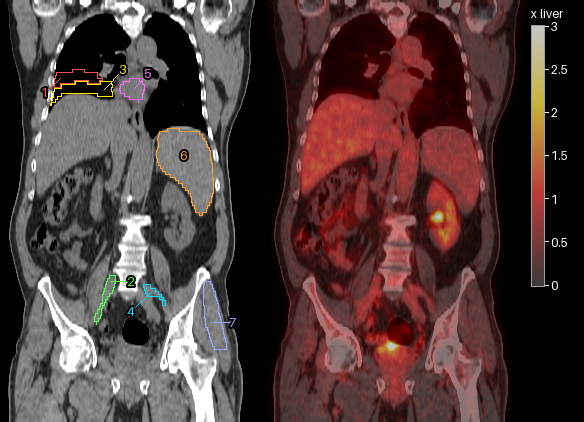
FDG PET/CT, coronal reformat; CT on the left, PET fused with CT on the right.
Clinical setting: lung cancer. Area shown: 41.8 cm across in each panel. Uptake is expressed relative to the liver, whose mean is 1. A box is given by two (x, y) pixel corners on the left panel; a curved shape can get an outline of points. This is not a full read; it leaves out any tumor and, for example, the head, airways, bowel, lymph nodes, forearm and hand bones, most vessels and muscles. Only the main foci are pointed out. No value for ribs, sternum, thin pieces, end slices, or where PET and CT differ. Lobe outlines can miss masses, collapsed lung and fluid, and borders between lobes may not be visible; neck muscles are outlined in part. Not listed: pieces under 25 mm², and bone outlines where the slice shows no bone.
The plane lies in the middle of the trunk.
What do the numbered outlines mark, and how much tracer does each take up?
1: right middle lobe, mean uptake 0.2 times the liver's
2: right iliac vein
3: right lower lobe, mean uptake 0.4 times the liver's
4: left iliac artery
5: left atrium, mean uptake 0.7 times the liver's
6: spleen, mean uptake 0.7 times the liver's
7: left gluteus medius, mean uptake 0.3 times the liver's
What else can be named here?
Right adrenal gland: (105, 159)-(109, 168)
Urinary bladder: (110, 344)-(147, 355); peak over 3 x liver, where the scale ends
Left kidney: (161, 184)-(194, 249); mean uptake 1.1 times the liver's
Liver: (37, 94)-(113, 193) and (125, 125)-(134, 149); here 1.1 times the whole liver's mean
Left lower lobe: (146, 84)-(206, 137) and (158, 84)-(163, 87); mean uptake 0.3 times the liver's
Left upper lobe: (144, 13)-(199, 90); mean uptake 0.3 times the liver's
Right upper lobe: (56, 16)-(129, 71); mean uptake 0.3 times the liver's
Aorta: (131, 131)-(153, 202) and (137, 38)-(156, 65); mean uptake 0.8 times the liver's
Right iliac artery: (89, 294)-(101, 324)
Left iliac vein: outline (138, 288) (141, 288) (147, 299) (158, 309) (158, 324) (151, 318) (148, 309) (141, 302) (138, 302) (136, 296); mean uptake 0.7 times the liver's
Inferior vena cava: (110, 100)-(131, 190); mean uptake 0.8 times the liver's
Pulmonary artery: (152, 59)-(167, 74) and (105, 69)-(109, 74)
Left deep back muscles: (141, 0)-(147, 5)
Right gluteus medius: (26, 300)-(41, 346); mean uptake 0.3 times the liver's
Left gluteus minimus: (192, 303)-(210, 352); mean uptake 0.4 times the liver's
Right gluteus minimus: (41, 300)-(54, 349); mean uptake 0.5 times the liver's
Left iliopsoas: (152, 250)-(193, 318); mean uptake 0.3 times the liver's
Right iliopsoas: outline (102, 259) (108, 259) (104, 283) (96, 302) (88, 309) (85, 327) (77, 327) (57, 305) (53, 291) (57, 291) (64, 300) (84, 300) (91, 272) (94, 271) (98, 263) (102, 262) and (52, 375)-(66, 393); mean uptake 0.3 times the liver's
Left ilium and acetabulum: outline (201, 266) (208, 272) (209, 277) (206, 277) (203, 281) (202, 287) (196, 294) (196, 299) (193, 303) (191, 333) (196, 349) (186, 349) (185, 346) (178, 346) (169, 356) (169, 362) (172, 366) (171, 371) (169, 368) (160, 368) (170, 322) (194, 296) (197, 272); mean uptake 0.5 times the liver's
Left inferior pubic (ischiopubic) ramus: (140, 378)-(148, 393)
Right ilium and acetabulum: outline (45, 275) (49, 278) (52, 299) (55, 300) (63, 315) (73, 325) (82, 328) (83, 331) (87, 331) (96, 353) (96, 365) (92, 365) (93, 359) (85, 349) (78, 349) (77, 346) (62, 346) (61, 334) (53, 321) (48, 300) (38, 287) (39, 281); mean uptake 0.5 times the liver's
Right inferior pubic (ischiopubic) ramus: (111, 378)-(119, 393)
Left clavicle: (175, 0)-(185, 8)
Right clavicle: (80, 0)-(90, 5)
Left femur: (167, 344)-(215, 421); mean uptake 0.3 times the liver's
Right femur: (59, 344)-(90, 374); mean uptake 0.2 times the liver's
Left humerus: (200, 0)-(231, 27); mean uptake 0.1 times the liver's
Right humerus: (34, 0)-(60, 15); mean uptake 0.2 times the liver's
Left scapula: (202, 19)-(216, 33) and (187, 3)-(194, 12)
Right scapula: (67, 0)-(71, 2)
Vertebrae (parts of six levels): (105, 0)-(128, 12) and (132, 3)-(144, 12) and (123, 13)-(142, 33) and (129, 34)-(136, 37) and (123, 222)-(145, 243) and (118, 244)-(146, 268) and (114, 269)-(143, 290); mean uptake 0.7 times the liver's
Right ribs: (116, 19)-(120, 24) and (65, 28)-(74, 37) and (57, 44)-(62, 52) and (50, 63)-(55, 71) and (48, 78)-(53, 87) and (47, 91)-(52, 102) and (42, 109)-(47, 121) and (35, 131)-(40, 146) and (31, 159)-(34, 171) and (29, 191)-(33, 199)
Left ribs: (143, 16)-(150, 21) and (172, 16)-(183, 24) and (189, 34)-(196, 46) and (197, 53)-(201, 65) and (199, 72)-(203, 80) and (201, 91)-(204, 99) and (202, 106)-(207, 118) and (208, 128)-(212, 140) and (213, 150)-(218, 162) and (216, 178)-(219, 190)
Increased uptake in or close to the urinary bladder lies at (121, 341)-(131, 349); peak over 3 x liver, where the scale ends. On PET there is increased uptake at (168, 213)-(177, 221), in or next to the left kidney (peak over 3 x liver, where the scale ends).